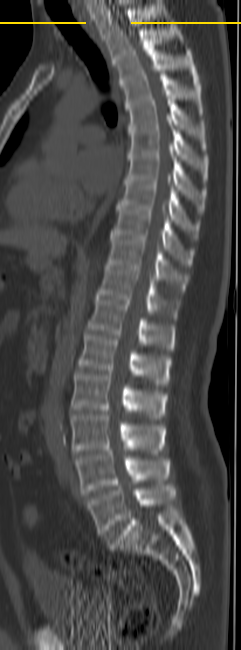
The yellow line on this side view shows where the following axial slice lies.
The line runs through the body of T1.
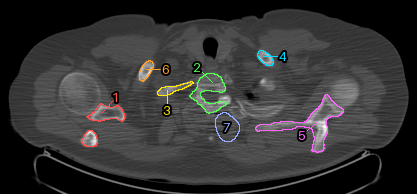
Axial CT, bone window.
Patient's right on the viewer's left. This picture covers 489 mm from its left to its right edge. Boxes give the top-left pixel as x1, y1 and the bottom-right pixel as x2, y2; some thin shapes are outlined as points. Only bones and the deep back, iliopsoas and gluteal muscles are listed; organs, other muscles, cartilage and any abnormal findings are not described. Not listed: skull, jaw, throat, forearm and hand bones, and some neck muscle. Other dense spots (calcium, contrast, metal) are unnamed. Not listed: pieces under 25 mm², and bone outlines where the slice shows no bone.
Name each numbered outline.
1: right scapula
2: T1 vertebra
3: right 1st rib
4: left clavicle
5: left scapula
6: right clavicle
7: left deep back muscles
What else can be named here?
Part of T2: x1=229 y1=106 x2=244 y2=118 and x1=219 y1=96 x2=229 y2=103
Left 1st rib: x1=259 y1=78 x2=274 y2=90 and x1=227 y1=78 x2=232 y2=83
Left 2nd rib: x1=238 y1=101 x2=281 y2=118
Left humerus: x1=327 y1=79 x2=358 y2=108
Right humerus: x1=60 y1=72 x2=100 y2=116
Right deep back muscles: x1=181 y1=105 x2=205 y2=138